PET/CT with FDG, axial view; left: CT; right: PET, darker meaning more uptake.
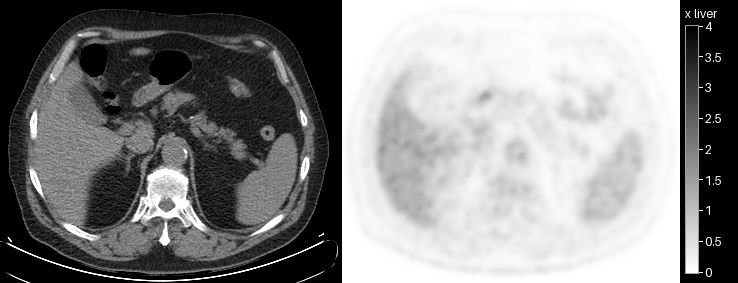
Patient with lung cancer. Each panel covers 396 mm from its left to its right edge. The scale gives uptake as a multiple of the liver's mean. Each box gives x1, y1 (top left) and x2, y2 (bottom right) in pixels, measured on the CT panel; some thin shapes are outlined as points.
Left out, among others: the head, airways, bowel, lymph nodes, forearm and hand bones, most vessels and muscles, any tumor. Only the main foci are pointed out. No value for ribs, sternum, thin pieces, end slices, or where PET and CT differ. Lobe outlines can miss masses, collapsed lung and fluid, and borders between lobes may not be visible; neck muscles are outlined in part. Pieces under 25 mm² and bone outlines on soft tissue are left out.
The slice passes through the abdomen.
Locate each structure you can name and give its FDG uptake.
[{"structure": "left adrenal gland", "location": "x1=201 y1=140 x2=208 y2=147"}, {"structure": "right adrenal gland", "location": "x1=123 y1=153 x2=134 y2=171"}, {"structure": "gallbladder", "location": "x1=69 y1=83 x2=102 y2=123", "uptake": "mean uptake 0.4 times the liver's"}, {"structure": "liver", "location": "x1=35 y1=62 x2=123 y2=223 and x1=133 y1=124 x2=153 y2=143 and x1=132 y1=48 x2=148 y2=54", "uptake": "here 1.1 times the whole liver's mean"}, {"structure": "pancreas", "location": "outline 201,111 204,112 205,120 214,122 218,129 234,131 234,138 240,139 246,145 243,149 244,156 236,157 232,153 230,142 220,136 208,136 196,124 197,115 and x1=162 y1=90 x2=195 y2=109", "uptake": "mean uptake 0.5 times the liver's"}, {"structure": "spleen", "location": "x1=237 y1=133 x2=296 y2=224", "uptake": "mean uptake 0.8 times the liver's"}, {"structure": "stomach", "location": "x1=136 y1=49 x2=193 y2=101", "uptake": "mean uptake 0.2 times the liver's"}, {"structure": "aorta", "location": "x1=162 y1=139 x2=186 y2=165", "uptake": "mean uptake 0.8 times the liver's"}, {"structure": "inferior vena cava", "location": "x1=126 y1=135 x2=150 y2=152", "uptake": "mean uptake 0.8 times the liver's"}, {"structure": "portal and splenic vein", "location": "x1=119 y1=121 x2=141 y2=134 and x1=190 y1=124 x2=202 y2=136 and x1=251 y1=158 x2=262 y2=165"}, {"structure": "left deep back muscles", "location": "x1=170 y1=223 x2=226 y2=256", "uptake": "mean uptake 0.3 times the liver's"}, {"structure": "right deep back muscles", "location": "x1=102 y1=222 x2=159 y2=255", "uptake": "mean uptake 0.3 times the liver's"}, {"structure": "vertebrae (parts of two levels)", "location": "x1=141 y1=168 x2=190 y2=226 and x1=160 y1=224 x2=168 y2=244", "uptake": "mean uptake 0.7 times the liver's"}, {"structure": "right ribs", "location": "x1=30 y1=111 x2=36 y2=138 and x1=30 y1=170 x2=42 y2=196 and x1=134 y1=198 x2=147 y2=219 and x1=65 y1=224 x2=97 y2=240"}, {"structure": "left ribs", "location": "x1=300 y1=111 x2=306 y2=126 and x1=301 y1=158 x2=308 y2=179 and x1=185 y1=202 x2=204 y2=229 and x1=252 y1=216 x2=281 y2=235"}]